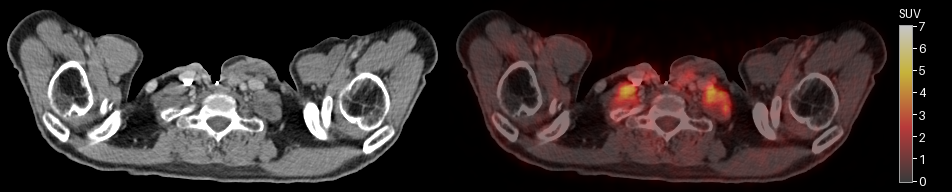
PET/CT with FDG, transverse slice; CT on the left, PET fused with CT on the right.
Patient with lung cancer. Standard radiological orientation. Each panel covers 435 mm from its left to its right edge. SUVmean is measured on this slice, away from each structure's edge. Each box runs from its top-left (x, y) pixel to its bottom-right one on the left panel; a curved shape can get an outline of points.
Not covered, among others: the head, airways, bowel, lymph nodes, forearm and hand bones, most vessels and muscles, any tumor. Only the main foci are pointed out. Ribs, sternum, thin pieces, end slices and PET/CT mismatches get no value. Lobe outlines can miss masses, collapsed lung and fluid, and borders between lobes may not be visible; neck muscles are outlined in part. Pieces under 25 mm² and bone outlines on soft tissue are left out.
Level of the thoracic inlet.
Left thyroid lobe: (228, 75) to (239, 85). The right thyroid lobe is at (202, 73) to (208, 82). Left deep back muscles, (225, 135) to (255, 162), SUVmean 0.8. Right deep back muscles, (179, 132) to (209, 159), SUVmean 0.8. Left clavicle (304, 102) to (331, 139): SUVmean 0.5. Right clavicle (88, 110) to (121, 141): SUVmean 0.6. The left humerus is at (339, 72) to (389, 131), SUVmean 0.2. The right humerus is at (48, 61) to (93, 119), SUVmean 0.2. Left scapula, (363, 125) to (392, 153) and (319, 97) to (335, 134), SUVmean 0.4. Right scapula (44, 112) to (68, 141) and (101, 99) to (109, 115): SUVmean 0.4. Vertebrae (parts of two levels), (205, 94) to (235, 103) and outline (203, 106) (216, 112) (233, 109) (240, 118) (258, 118) (262, 128) (258, 131) (231, 128) (217, 140) (204, 128) (177, 127) (180, 117) (198, 115), SUVmean 0.9. Right rib: (162, 108) to (192, 120).
A focus of increased uptake lies in the lower neck, right of the midline, at (168, 83) to (187, 101); peak SUV 4.5 in this picture. There is a focus of increased uptake in the lower neck, left of the midline (peak SUV 4.4 in this picture), at (255, 83) to (280, 112).